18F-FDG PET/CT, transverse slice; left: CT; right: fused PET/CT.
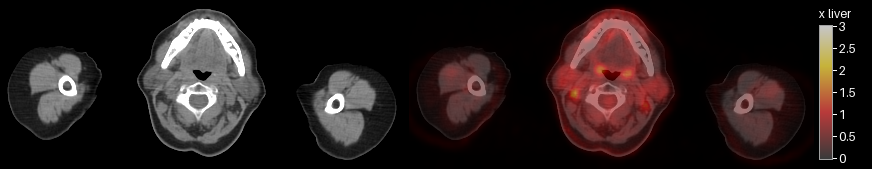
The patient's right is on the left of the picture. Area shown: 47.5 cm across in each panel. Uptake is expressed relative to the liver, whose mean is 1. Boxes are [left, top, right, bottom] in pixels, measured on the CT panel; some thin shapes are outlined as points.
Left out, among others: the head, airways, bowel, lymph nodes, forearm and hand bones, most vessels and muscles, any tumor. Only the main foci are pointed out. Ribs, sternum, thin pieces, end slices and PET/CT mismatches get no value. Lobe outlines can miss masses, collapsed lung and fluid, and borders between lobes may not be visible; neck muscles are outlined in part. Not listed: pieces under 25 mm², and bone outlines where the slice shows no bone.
Level of the upper cervical spine.
The left humerus is at [326, 94, 344, 113], mean uptake 0.4 times the liver's. The right humerus is at [58, 76, 76, 95], mean uptake 0.4 times the liver's. Cervical vertebra at [177, 83, 217, 118].
Focal uptake at the level of the upper neck, right of the midline, beside the spine, at [162, 89, 167, 97]: peak uptake 1.7 times the liver's mean. Focal uptake at the level of the upper neck, left of the midline, in front of the spine, at [216, 71, 220, 75]: peak uptake 1.5 times the liver's mean.